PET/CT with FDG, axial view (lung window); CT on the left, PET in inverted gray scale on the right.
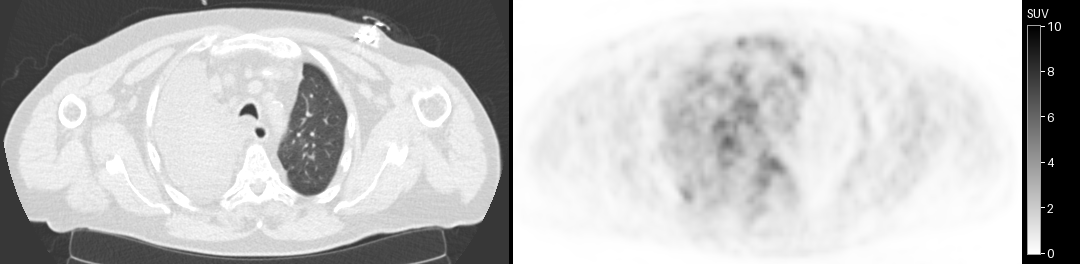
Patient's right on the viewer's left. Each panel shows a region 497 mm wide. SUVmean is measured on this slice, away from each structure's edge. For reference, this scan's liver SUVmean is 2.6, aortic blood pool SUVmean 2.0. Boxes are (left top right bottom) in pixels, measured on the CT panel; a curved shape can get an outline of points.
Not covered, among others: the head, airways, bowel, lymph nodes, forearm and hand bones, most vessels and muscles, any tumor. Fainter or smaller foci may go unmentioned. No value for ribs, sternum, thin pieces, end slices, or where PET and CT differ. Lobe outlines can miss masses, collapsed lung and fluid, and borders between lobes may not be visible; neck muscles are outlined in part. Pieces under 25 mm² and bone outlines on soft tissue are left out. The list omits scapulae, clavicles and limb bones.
Thoracic level.
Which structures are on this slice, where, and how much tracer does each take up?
Left lower lobe at (291 185 311 195). The left upper lobe is at (277 62 347 194), SUVmean 0.6, well below the liver. The aorta is at (271 113 283 129). Left deep back muscles, (263 201 294 224), SUVmean 1.1. The right deep back muscles are at (221 204 254 229), SUVmean 1.7. Sternum: (222 33 278 53). The vertebrae (parts of two levels) are at (239 146 274 179) and outline 267,183 287,196 292,205 270,197 260,202 244,200 231,209 226,208 227,201 240,192 245,184 258,198, SUVmean 3.8. Right ribs: (188 42 202 52) and (147 90 157 126) and (149 144 159 170) and (224 177 240 198) and (166 185 197 209). Left ribs at (292 44 300 55) and (311 50 336 83) and (348 116 353 137) and (341 151 350 170) and (274 174 294 195) and (317 187 337 201).
An area of increased uptake lies in the chest, right of the midline, covering (200 95 244 157); peak SUV 6.0 in this picture. A focus of increased uptake lies in the chest, left of the midline, at (279 65 290 78); peak SUV 4.7 in this picture. Focal uptake in the chest, right of the midline, at (222 73 230 85): peak SUV 4.7 in this picture. Focal uptake in the chest, right of the midline, at (208 160 218 166): peak SUV 4.0 in this picture.